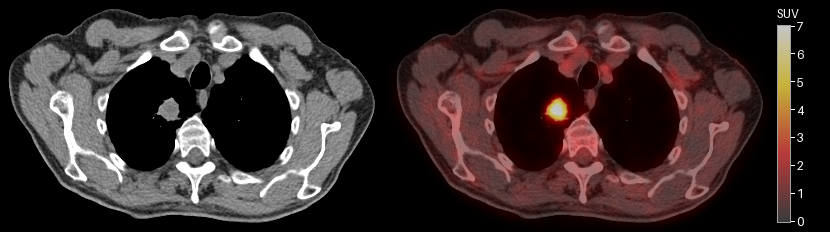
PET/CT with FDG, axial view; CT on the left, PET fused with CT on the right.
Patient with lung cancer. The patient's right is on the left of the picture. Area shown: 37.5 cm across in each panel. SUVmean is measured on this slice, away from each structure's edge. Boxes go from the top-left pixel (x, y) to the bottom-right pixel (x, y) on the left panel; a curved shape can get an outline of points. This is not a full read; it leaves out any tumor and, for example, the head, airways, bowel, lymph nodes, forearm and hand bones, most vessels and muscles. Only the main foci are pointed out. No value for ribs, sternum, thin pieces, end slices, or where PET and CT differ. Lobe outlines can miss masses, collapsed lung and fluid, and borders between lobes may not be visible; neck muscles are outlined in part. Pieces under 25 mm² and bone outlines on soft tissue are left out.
The slice passes through the chest.
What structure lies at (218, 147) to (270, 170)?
Left lower lobe.
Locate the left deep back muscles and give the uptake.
At (201, 173) to (230, 194); SUVmean 0.8.
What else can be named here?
Left clavicle: (214, 33) to (241, 51); SUVmean 1.2
Left upper lobe: (202, 56) to (290, 160); SUVmean 0.3
Right deep back muscles: (159, 171) to (189, 195); SUVmean 1.0
Left ribs: (250, 47) to (272, 72) and (285, 91) to (298, 109) and (291, 118) to (298, 133) and (281, 147) to (292, 163) and (232, 174) to (258, 182)
Right clavicle: (159, 32) to (188, 50); SUVmean 1.3
Left scapula: outline (336, 121) (339, 128) (326, 135) (323, 153) (308, 174) (308, 182) (319, 188) (316, 193) (298, 197) (303, 177) (297, 178) (290, 172) (262, 194) (267, 183) (289, 168) (297, 167) (299, 172) (309, 166) (321, 149) (321, 125); SUVmean 1.1
Right scapula: outline (58, 91) (65, 91) (72, 97) (72, 131) (79, 145) (95, 151) (113, 164) (120, 178) (105, 162) (96, 157) (92, 159) (88, 153) (75, 156) (84, 180) (66, 172) (70, 157) (63, 134) (64, 124) (50, 107) (50, 100); SUVmean 1.2
Right upper lobe: (107, 59) to (198, 169); SUVmean 0.4
Sternum: (210, 25) to (220, 36)
Right ribs: (130, 49) to (151, 69) and (99, 94) to (107, 110) and (97, 119) to (106, 133) and (175, 140) to (178, 150) and (109, 154) to (124, 169)
Vertebrae (parts of three levels): (179, 116) to (206, 133) and (179, 133) to (209, 157) and outline (179, 162) (193, 168) (213, 165) (213, 169) (202, 175) (198, 181) (197, 201) (191, 200) (193, 185) (190, 178) (176, 166) and (221, 176) to (229, 181); SUVmean 1.8
There is a focus of increased uptake in the right lung field, in or next to the right upper lobe (peak above SUV 7, the top of the scale), at (158, 98) to (179, 121).